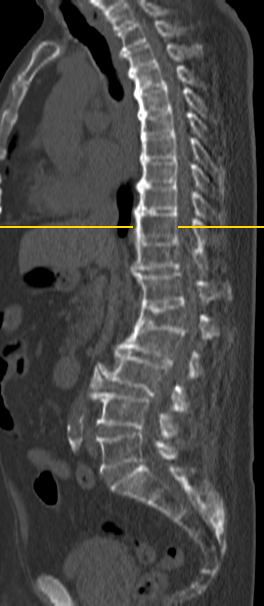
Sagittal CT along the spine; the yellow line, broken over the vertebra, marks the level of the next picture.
The line crosses the T10 vertebral body.
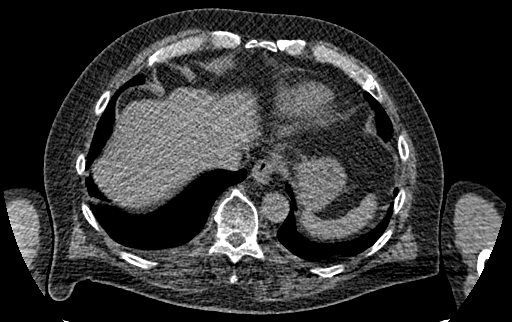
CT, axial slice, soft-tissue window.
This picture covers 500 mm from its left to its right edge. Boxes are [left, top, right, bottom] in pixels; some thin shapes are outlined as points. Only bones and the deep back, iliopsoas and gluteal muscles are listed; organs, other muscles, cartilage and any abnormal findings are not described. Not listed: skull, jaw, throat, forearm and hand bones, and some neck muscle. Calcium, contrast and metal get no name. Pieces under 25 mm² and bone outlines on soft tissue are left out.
[{"structure": "part of T9", "location": "[230, 276, 235, 282]"}, {"structure": "T10 vertebra", "location": "[209, 191, 263, 261]"}, {"structure": "left 6th rib", "location": "[352, 66, 380, 99]"}, {"structure": "left 7th rib", "location": "[398, 135, 407, 159]"}, {"structure": "left 8th rib", "location": "[395, 191, 404, 211]"}, {"structure": "left 9th rib", "location": "[369, 231, 391, 254]"}, {"structure": "left 10th rib", "location": "[312, 265, 344, 276]"}, {"structure": "right 7th rib", "location": "[97, 92, 110, 113]"}, {"structure": "right 8th rib", "location": "[77, 154, 83, 173]"}, {"structure": "right 9th rib", "location": "[81, 205, 97, 228]"}, {"structure": "right 10th rib", "location": "[121, 252, 156, 267]"}, {"structure": "left humerus", "location": "[478, 249, 489, 263]"}, {"structure": "left deep back muscles", "location": "[240, 258, 307, 296]"}, {"structure": "right deep back muscles", "location": "[164, 252, 227, 285]"}]